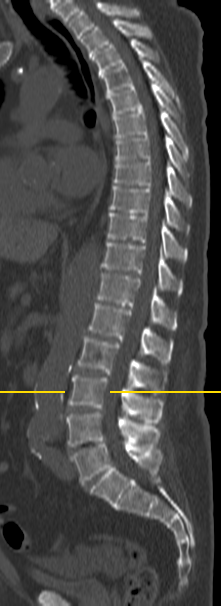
Sagittal CT along the spine; the yellow line, broken over the vertebra, marks the level of the next picture.
The slice is at L3.
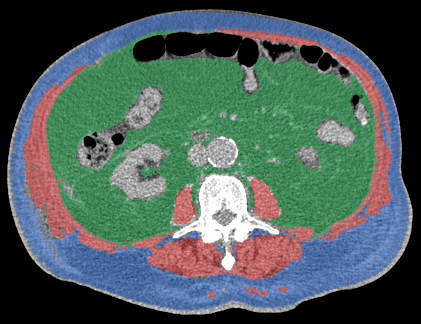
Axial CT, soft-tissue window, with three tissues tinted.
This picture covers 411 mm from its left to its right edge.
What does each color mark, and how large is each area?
Blue: subcutaneous fat, 240 cm²
Green: visceral fat, 370 cm²
Red: skeletal muscle, 136 cm²